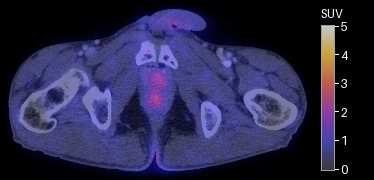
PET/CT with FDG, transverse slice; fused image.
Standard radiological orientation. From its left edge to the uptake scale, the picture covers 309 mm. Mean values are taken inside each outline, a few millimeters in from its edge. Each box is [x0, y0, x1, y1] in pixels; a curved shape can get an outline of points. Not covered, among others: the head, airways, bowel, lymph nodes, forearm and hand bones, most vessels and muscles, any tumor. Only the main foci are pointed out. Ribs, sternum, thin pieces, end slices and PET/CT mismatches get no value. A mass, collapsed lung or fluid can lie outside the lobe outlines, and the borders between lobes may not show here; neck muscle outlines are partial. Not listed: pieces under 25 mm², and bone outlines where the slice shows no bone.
Pelvic level.
Outlined structures:
- Left gluteus maximus: [167, 129, 273, 163]; SUVmean 0.5
- Right gluteus maximus: [36, 126, 142, 163]; SUVmean 0.6
- Left iliopsoas: [240, 64, 263, 85]
- Right iliopsoas: [51, 50, 78, 69]
- Left ischium: [200, 101, 221, 137]; SUVmean 0.9
- Left pubic body: [159, 44, 176, 68]
- Right ischium: [85, 87, 110, 128]; SUVmean 0.8
- Right pubic body: [134, 40, 155, 63]
- Left femur: [243, 88, 296, 130]; SUVmean 0.4
- Right femur: [19, 67, 90, 133]; SUVmean 0.4